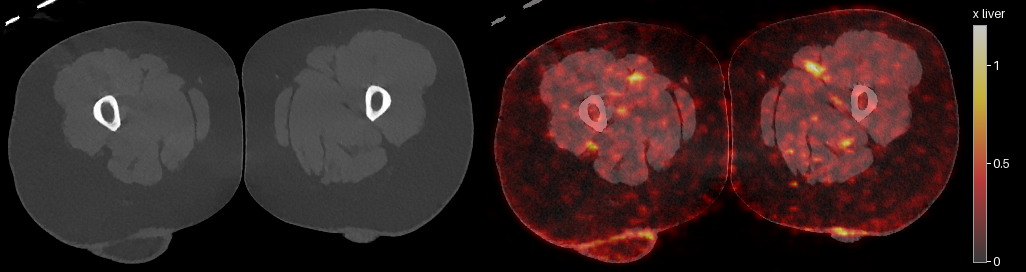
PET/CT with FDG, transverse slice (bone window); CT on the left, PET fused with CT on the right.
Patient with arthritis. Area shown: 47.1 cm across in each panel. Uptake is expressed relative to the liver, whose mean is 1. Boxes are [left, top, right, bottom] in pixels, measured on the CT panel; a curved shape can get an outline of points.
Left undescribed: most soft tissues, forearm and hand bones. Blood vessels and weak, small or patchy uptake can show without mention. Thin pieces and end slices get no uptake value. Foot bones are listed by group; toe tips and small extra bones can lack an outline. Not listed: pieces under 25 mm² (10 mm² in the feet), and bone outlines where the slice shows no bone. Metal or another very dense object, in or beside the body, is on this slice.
The slice passes through the thighs.
Structures:
- Left femur: [365, 84, 392, 119]; mean uptake 0.3 times the liver's
- Right femur: [92, 93, 120, 130]; mean uptake 0.3 times the liver's